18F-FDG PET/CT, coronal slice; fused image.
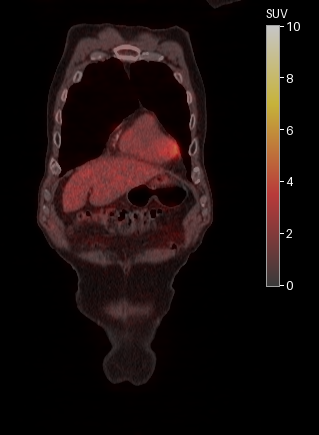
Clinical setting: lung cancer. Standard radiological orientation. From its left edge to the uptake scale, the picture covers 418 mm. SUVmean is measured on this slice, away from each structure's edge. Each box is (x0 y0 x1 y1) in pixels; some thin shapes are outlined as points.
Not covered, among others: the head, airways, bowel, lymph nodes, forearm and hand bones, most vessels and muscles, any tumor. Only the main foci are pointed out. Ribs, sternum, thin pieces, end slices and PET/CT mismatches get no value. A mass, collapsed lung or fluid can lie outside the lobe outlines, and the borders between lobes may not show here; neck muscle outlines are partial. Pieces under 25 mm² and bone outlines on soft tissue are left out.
The plane lies in the front part of the trunk.
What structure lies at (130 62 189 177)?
Left upper lobe, SUVmean 0.3.
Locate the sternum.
At (114 45 142 61).
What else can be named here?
Right ventricle: (118 114 167 162); SUVmean 1.8
Stomach: (125 174 187 205); SUVmean 0.6
Right ribs: (73 73 82 81) and (62 90 67 100) and (55 111 61 123) and (54 133 60 145) and (50 159 61 175)
Myocardium: (163 139 176 156); peak SUV 4.3 in this picture
Right middle lobe: (59 116 120 173); SUVmean 0.3
Right upper lobe: (62 60 136 119); SUVmean 0.3
Liver: (62 157 162 211); SUVmean 2.1
Left ribs: (158 54 162 59) and (173 73 180 81) and (186 92 190 104) and (189 114 194 128) and (188 139 195 155) and (191 167 200 183)